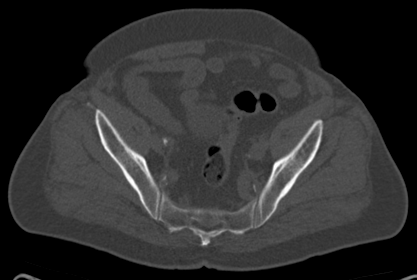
CT, axial slice, bone window.
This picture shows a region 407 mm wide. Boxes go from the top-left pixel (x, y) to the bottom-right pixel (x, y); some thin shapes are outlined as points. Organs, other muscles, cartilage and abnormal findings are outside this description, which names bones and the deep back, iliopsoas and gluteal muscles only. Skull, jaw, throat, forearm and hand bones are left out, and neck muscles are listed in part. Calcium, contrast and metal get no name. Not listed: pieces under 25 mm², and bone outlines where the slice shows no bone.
The slice passes through the pelvis.
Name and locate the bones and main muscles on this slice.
On this slice:
- Left iliac bone: outline (316, 119) (321, 119) (322, 129) (315, 155) (270, 217) (256, 226) (259, 196) (274, 162) (300, 140)
- Right iliac bone: outline (97, 108) (144, 158) (159, 191) (156, 214) (149, 214) (137, 191) (103, 147) (96, 124)
- Sacrum: (159, 193) to (256, 244)
- Left paraspinal muscles: (220, 236) to (236, 246)
- Right paraspinal muscles: (179, 232) to (196, 241)
- Left gluteus maximus: (251, 199) to (362, 246)
- Right gluteus maximus: (49, 184) to (165, 243)
- Left gluteus medius: (293, 125) to (365, 201)
- Right gluteus medius: (52, 118) to (130, 195)
- Left gluteus minimus: outline (337, 121) (350, 126) (336, 142) (332, 154) (309, 177) (300, 177) (322, 147) (326, 128)
- Right gluteus minimus: outline (79, 111) (90, 116) (96, 138) (119, 168) (119, 175) (111, 174) (92, 157) (77, 121)
- Left iliopsoas muscle: (269, 98) to (330, 155)
- Right iliopsoas muscle: (92, 93) to (150, 150)